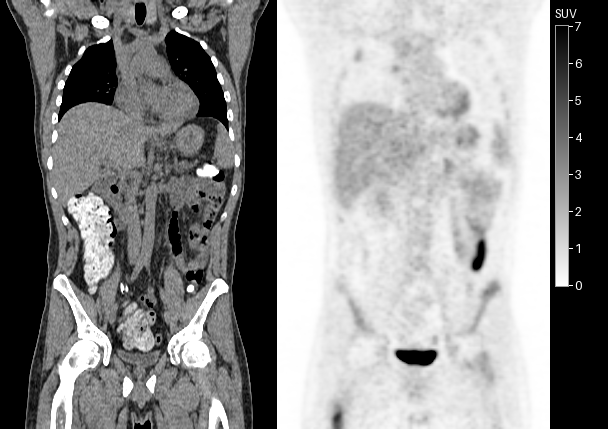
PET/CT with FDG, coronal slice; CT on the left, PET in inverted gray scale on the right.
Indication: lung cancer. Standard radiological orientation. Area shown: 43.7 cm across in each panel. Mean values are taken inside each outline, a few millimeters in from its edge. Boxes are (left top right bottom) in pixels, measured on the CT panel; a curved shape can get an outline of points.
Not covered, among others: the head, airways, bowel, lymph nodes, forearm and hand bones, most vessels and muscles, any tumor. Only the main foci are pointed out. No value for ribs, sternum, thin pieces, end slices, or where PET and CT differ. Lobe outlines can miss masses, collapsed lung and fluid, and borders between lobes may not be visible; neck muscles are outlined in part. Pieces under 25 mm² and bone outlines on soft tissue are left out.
The plane lies in the middle of the trunk.
On this slice:
- Left adrenal gland: (166 167 168 173)
- Urinary bladder: (117 350 159 366); peak over SUV 7, where the scale ends
- Liver: (52 103 172 205); SUVmean about 2.2
- Left lower lobe: (197 105 226 128); SUVmean about 0.5
- Right lower lobe: outline 79,96 104,97 109,99 111,104 93,102 92,100 79,102 68,108 58,119 58,112 63,99
- Right middle lobe: (63 77 116 100); SUVmean about 0.6
- Left upper lobe: (165 32 224 108); SUVmean about 0.5
- Right upper lobe: (69 41 115 78); SUVmean about 0.6
- Pancreas: (174 161 195 171) and (121 182 123 190); SUVmean about 1.4
- Spleen: (214 127 232 166); SUVmean about 1.9
- Stomach: (171 126 203 154); SUVmean about 2.2
- Left thyroid lobe: (146 0 155 23); SUVmean about 1.1
- Right thyroid lobe: (126 0 134 23); SUVmean about 1.2
- Myocardium: outline 173,82 184,84 196,97 196,104 198,105 196,111 184,121 165,121 160,119 156,113 157,111 166,116 181,116 189,110 191,106 190,99 182,89 166,89 166,86; SUVmean about 1.6
- Left atrium: (147 88 165 110); SUVmean about 1.6
- Right atrium: (116 84 145 113); SUVmean about 1.2
- Left ventricle: (157 90 190 115); SUVmean about 2.3
- Aorta: (140 180 156 258) and (132 47 154 74) and (138 77 151 87); SUVmean about 1.5
- Left common iliac artery: (144 259 149 269)
- Left iliac artery: (159 288 164 302)
- Right common iliac artery: (128 259 143 282); SUVmean about 1.6
- Right iliac artery: (112 303 117 310)
- Left iliac vein: (164 311 167 323)
- Right iliac vein: (108 311 115 323)
- Inferior vena cava: (119 163 139 258) and (127 112 142 126); SUVmean about 1.4
- Portal and splenic vein: (172 163 177 166)
- Pulmonary artery: (146 62 167 76); SUVmean about 1.5
- Left gluteus medius: (216 298 231 344); SUVmean about 0.8
- Right gluteus medius: (44 292 62 353); SUVmean about 0.7
- Left gluteus minimus: (206 300 221 347); SUVmean about 0.8
- Right gluteus minimus: (60 296 73 340); SUVmean about 0.8
- Left iliopsoas: (164 268 209 331) and (197 375 208 392); SUVmean about 0.9
- Right iliopsoas: (72 275 115 329) and (77 382 81 389); SUVmean about 0.7
- Left ilium and acetabulum: outline 214,279 222,279 228,287 226,291 222,291 213,298 201,324 200,336 196,340 188,340 179,347 177,352 179,361 174,364 168,357 168,343 171,337 185,328 195,316 197,309 206,299; SUVmean about 1.8
- Left pubic bone: (146 375 154 392)
- Right ilium and acetabulum: outline 58,274 64,274 86,316 98,330 106,335 111,347 109,361 106,364 103,362 104,354 99,347 86,342 79,342 79,332 77,331 77,322 73,309 62,292 53,286 53,281; SUVmean about 1.5
- Right pubic bone: (122 377 132 396); SUVmean about 1.4
- Left clavicle: (172 7 186 18); SUVmean about 0.7
- Right clavicle: (92 15 107 27); SUVmean about 0.6
- Left femur: (181 341 210 368) and (208 397 228 428); SUVmean about 1.1
- Right femur: (50 341 99 428); SUVmean about 0.9 away from the focus
- Left humerus: (227 0 231 1)
- Right humerus: (41 0 52 16)
- Right ribs: (97 36 109 44) and (79 47 84 53) and (65 66 70 74) and (58 81 64 89) and (56 97 61 106) and (52 114 57 123) and (52 131 56 141) and (48 157 51 168) and (51 187 56 198) and (62 215 66 224)
- Left ribs: (175 28 189 36) and (200 41 206 48) and (211 56 217 66) and (218 73 222 83) and (224 92 229 100) and (227 111 231 121) and (229 129 232 140) and (235 155 238 166) and (232 185 235 194)
Focal uptake in the right femur, at (56 412 63 428): peak SUV 5.8 in this picture.
Further areas of uptake in the abdomen or pelvis: (194 240 207 271); peak over SUV 7, where the scale ends.